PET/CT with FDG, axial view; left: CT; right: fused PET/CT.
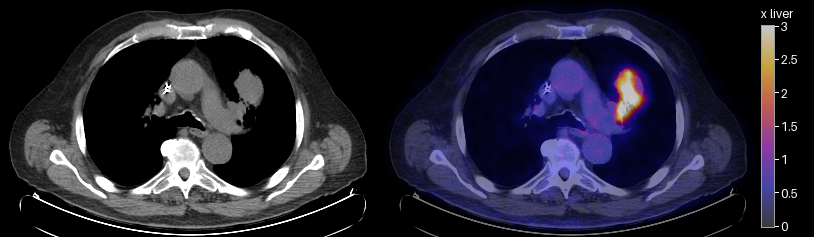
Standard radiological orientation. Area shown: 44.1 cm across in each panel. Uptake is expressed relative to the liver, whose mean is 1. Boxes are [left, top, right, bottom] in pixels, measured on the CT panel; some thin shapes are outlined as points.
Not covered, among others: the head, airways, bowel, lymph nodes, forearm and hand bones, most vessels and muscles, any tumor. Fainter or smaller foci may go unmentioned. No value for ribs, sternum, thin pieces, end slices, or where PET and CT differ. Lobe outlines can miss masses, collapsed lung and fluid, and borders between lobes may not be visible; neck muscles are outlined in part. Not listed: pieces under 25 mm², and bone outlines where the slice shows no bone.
Chest.
Left lower lobe [214, 151, 283, 186]: mean uptake 0.2 times the liver's. Right lower lobe, [94, 132, 175, 185], mean uptake 0.2 times the liver's. The left upper lobe is at [197, 37, 295, 159], mean uptake 0.2 times the liver's. Right upper lobe, [83, 40, 192, 158], mean uptake 0.2 times the liver's. The aorta is at [172, 61, 204, 94] and [202, 133, 232, 164], mean uptake 0.7 times the liver's. Pulmonary artery [204, 88, 236, 134]: mean uptake 0.7 times the liver's. Left deep back muscles, [190, 188, 218, 205], mean uptake 0.3 times the liver's. The right deep back muscles are at [154, 188, 181, 205], mean uptake 0.3 times the liver's. The left scapula is at outline 317,155 320,155 323,160 323,164 319,168 305,170 288,188 269,197 272,193 282,190. The right scapula is at outline 54,150 60,151 75,168 80,178 104,196 99,195 82,183 69,166 52,161 50,155. Sternum: [177, 26, 205, 38]. The vertebrae (parts of two levels) are at outline 181,140 188,141 195,147 198,155 194,170 214,185 214,191 192,183 175,184 158,193 153,192 154,188 173,173 172,162 167,153 172,141 and [180, 185, 191, 197]. Right ribs: [105, 36, 136, 61] and [76, 117, 85, 153] and outline 167,163 170,167 168,174 148,193 136,193 134,191 155,177 and [96, 177, 115, 191]. The left ribs are at outline 241,29 249,32 267,45 280,64 259,45 244,37 239,31 and [296, 103, 303, 146] and outline 201,160 212,174 244,193 235,194 220,190 212,180 199,172 198,163 and [266, 168, 287, 188].
An area of increased uptake lies in the left lung field, in or next to the left upper lobe, covering [235, 68, 265, 122]; peak above 3 times the liver's mean, the top of the scale.